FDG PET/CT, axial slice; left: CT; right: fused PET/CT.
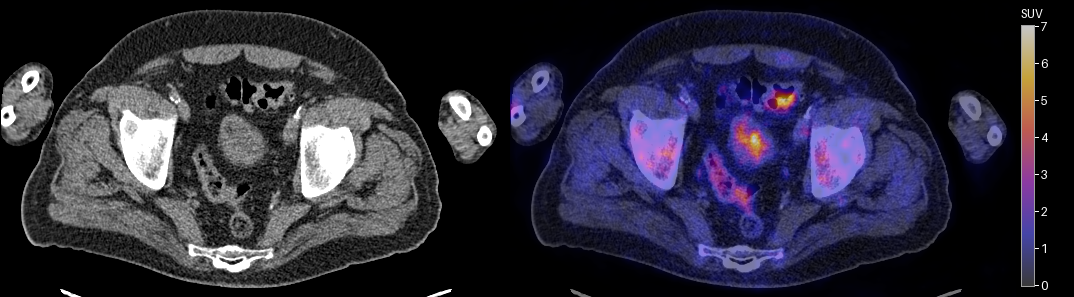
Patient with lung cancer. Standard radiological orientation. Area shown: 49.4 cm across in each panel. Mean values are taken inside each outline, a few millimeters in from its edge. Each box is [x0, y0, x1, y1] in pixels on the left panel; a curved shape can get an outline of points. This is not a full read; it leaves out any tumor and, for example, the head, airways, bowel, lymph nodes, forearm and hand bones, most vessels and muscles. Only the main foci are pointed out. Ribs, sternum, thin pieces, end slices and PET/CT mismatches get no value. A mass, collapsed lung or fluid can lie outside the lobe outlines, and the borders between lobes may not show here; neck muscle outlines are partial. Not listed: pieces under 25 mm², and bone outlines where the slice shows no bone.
The slice passes through the pelvis.
Urinary bladder [221, 131, 265, 165]: peak SUV 6.5 in this picture. The left external iliac or femoral artery is at [295, 104, 305, 118]. Right external iliac or femoral artery at [169, 90, 179, 103]. The left external iliac or femoral vein is at [283, 114, 297, 143]. Right external iliac or femoral vein: [177, 99, 190, 120]. The left gluteus maximus is at [280, 208, 405, 260], SUVmean about 0.6. The right gluteus maximus is at outline 61,188 83,198 116,202 156,216 173,230 187,251 187,257 174,260 153,244 133,235 60,220 52,212 51,205, SUVmean about 0.7. Left gluteus medius, [348, 151, 411, 212], SUVmean about 1.0. The right gluteus medius is at [58, 128, 105, 195], SUVmean about 1.0. Left gluteus minimus, outline 372,138 382,139 385,144 379,166 356,189 337,195 349,174 365,157, SUVmean about 0.8. Right gluteus minimus, [91, 121, 134, 181], SUVmean about 1.0. Left iliopsoas, [304, 99, 374, 124], SUVmean about 1.0. Right iliopsoas [107, 85, 171, 118]: SUVmean about 0.9. Left ilium and acetabulum, [300, 125, 354, 197], SUVmean about 1.9. Right ilium and acetabulum, [120, 110, 174, 189], SUVmean about 2.2. The sacrum is at [189, 244, 273, 270], SUVmean about 0.8.
There is increased uptake outside the named organs at [265, 94, 283, 106] (peak SUV 6.7 in this picture).